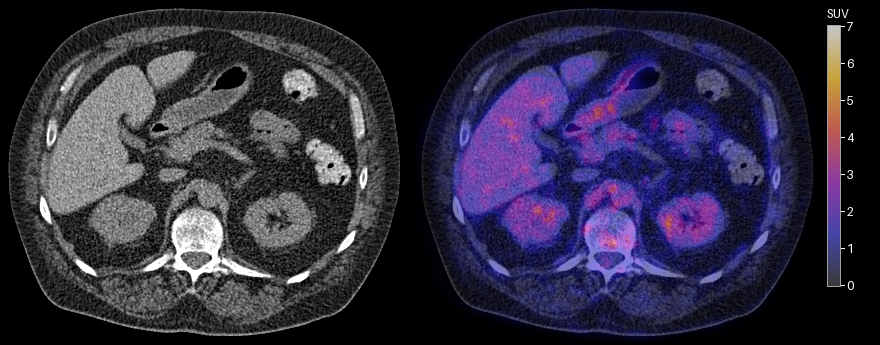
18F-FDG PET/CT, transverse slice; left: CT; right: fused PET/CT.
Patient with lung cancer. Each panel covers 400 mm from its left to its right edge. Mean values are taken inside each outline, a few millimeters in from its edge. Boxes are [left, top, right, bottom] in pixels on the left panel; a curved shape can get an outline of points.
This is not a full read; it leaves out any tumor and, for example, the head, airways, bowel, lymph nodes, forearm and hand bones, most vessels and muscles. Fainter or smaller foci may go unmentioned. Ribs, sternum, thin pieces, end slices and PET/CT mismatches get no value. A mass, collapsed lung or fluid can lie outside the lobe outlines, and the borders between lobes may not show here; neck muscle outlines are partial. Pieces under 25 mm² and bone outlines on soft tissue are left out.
Abdomen.
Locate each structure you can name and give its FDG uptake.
Left adrenal gland at [235, 171, 254, 188]. Gallbladder at [119, 127, 137, 143]. The left kidney is at [244, 192, 311, 247], SUVmean about 2.5. Right kidney, [90, 194, 155, 242], SUVmean about 2.4. Liver [47, 50, 194, 213]: SUVmean about 2.1. Pancreas, [172, 121, 228, 145], SUVmean about 2.1. Stomach, [161, 63, 252, 128], SUVmean about 1.7; within 1 cm of its outline or inside it: peak SUV 4.1 in this picture. Aorta [198, 181, 221, 206]: SUVmean about 2.2. The inferior vena cava is at [158, 167, 185, 180], SUVmean about 1.4. The portal and splenic vein is at [166, 140, 248, 162], SUVmean about 1.7. Left deep back muscles, [201, 278, 274, 317], SUVmean about 0.7. Right deep back muscles [107, 274, 185, 311]: SUVmean about 0.7. Vertebra, [172, 218, 226, 282], SUVmean about 2.2. Right ribs at [47, 126, 55, 143] and [41, 195, 49, 222] and [142, 255, 171, 270] and [75, 260, 95, 274]. The left ribs are at [359, 167, 366, 186] and [339, 231, 355, 250] and [222, 258, 271, 277] and [289, 271, 309, 282].